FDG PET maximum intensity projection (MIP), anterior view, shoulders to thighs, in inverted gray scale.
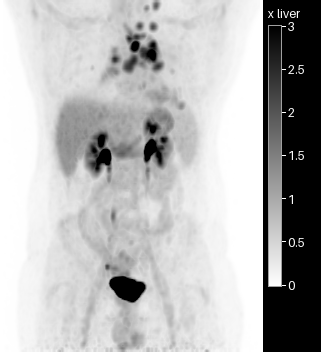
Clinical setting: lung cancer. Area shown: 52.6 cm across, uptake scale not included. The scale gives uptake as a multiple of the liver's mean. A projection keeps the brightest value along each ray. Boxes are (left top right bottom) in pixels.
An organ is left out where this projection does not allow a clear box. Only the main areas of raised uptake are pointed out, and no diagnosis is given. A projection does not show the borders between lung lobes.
| Structure | Location | Uptake |
|---|---|---|
| liver | (53 96 153 185) | projected value about 1.1 x the liver's mean |
| spleen | (147 102 197 172) | projected value about 0.7 x the liver's mean |
| left kidney | (140 111 174 175) | peak above 3 times the liver's mean, the top of the scale |
| right kidney | (80 124 111 180) | peak above 3 times the liver's mean, the top of the scale |
| urinary bladder | (107 274 146 302) | peak above 3 times the liver's mean, the top of the scale |
Increased uptake in the chest, left of the midline covers (121 39 163 72) (peak above 3 times the liver's mean, the top of the scale). There is a focus of increased uptake in the chest, right of the midline (peak uptake 2.5 times the liver's mean), at (110 54 120 65). There is a focus of increased uptake in the chest, left of the midline (peak uptake 2.2 times the liver's mean), at (135 21 143 30). Focal uptake in the left lung field, in or next to the left upper lobe, at (149 22 156 30): peak uptake 2.1 times the liver's mean. Focal uptake in the lower neck, left of the midline, at (152 1 159 10): peak uptake 1.9 times the liver's mean. A focus of increased uptake lies in the chest, near the midline, at (127 29 132 36); peak uptake 1.8 times the liver's mean.